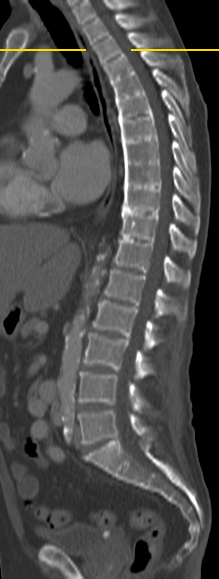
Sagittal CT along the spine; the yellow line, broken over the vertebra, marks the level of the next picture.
Level: T3.
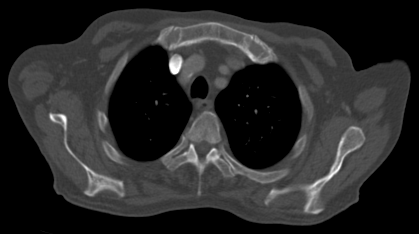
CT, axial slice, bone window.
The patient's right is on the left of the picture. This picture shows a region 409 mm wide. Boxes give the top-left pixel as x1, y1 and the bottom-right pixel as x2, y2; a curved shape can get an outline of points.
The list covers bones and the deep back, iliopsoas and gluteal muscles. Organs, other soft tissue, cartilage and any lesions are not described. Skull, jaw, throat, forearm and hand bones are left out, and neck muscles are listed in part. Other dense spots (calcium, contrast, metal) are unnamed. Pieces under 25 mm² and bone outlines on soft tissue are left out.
Anatomy:
T3: x1=188 y1=111 x2=219 y2=143 and x1=197 y1=161 x2=207 y2=173
Part of T4: x1=168 y1=144 x2=198 y2=169 and x1=206 y1=148 x2=233 y2=177
Left rib 1: x1=254 y1=42 x2=276 y2=63
Left rib 2: x1=299 y1=87 x2=312 y2=120
Left rib 3: x1=292 y1=134 x2=305 y2=157
Left rib 4: outline 222,149 250,170 262,173 280,170 287,172 282,177 265,183 252,180 247,175 235,173 223,157
Right rib 1: x1=156 y1=30 x2=164 y2=43
Right rib 2: x1=105 y1=57 x2=125 y2=92
Right rib 3: x1=99 y1=111 x2=107 y2=132
Right rib 4: x1=160 y1=136 x2=186 y2=164 and x1=103 y1=142 x2=124 y2=163
Sternum: x1=178 y1=22 x2=248 y2=48
Left scapula: outline 351,125 362,130 364,141 346,155 337,174 322,190 322,210 316,213 304,210 307,197 303,189 279,193 266,202 268,193 277,184 332,162 341,135
Right scapula: outline 51,112 66,115 67,144 72,152 95,171 122,180 122,195 108,188 92,195 84,192 86,173 67,150 64,130 50,119
Left paraspinal muscles: x1=205 y1=168 x2=231 y2=190
Right paraspinal muscles: x1=160 y1=167 x2=195 y2=192